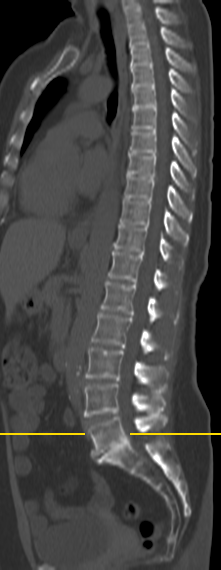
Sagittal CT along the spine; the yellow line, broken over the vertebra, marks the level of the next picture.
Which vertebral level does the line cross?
The line runs through the body of L5.
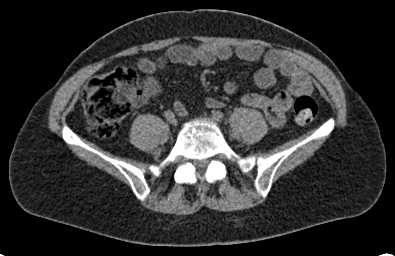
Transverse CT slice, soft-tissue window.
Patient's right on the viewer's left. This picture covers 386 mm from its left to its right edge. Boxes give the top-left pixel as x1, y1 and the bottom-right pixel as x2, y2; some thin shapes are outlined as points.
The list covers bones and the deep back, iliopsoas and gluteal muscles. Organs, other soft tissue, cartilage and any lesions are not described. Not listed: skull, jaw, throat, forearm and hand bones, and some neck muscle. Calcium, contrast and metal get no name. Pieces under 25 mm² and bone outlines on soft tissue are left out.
| Structure | Location |
|---|---|
| L5 vertebra | x1=162 y1=123 x2=238 y2=164 and x1=179 y1=166 x2=194 y2=182 and x1=207 y1=165 x2=221 y2=182 |
| left ilium | outline 330,118 334,120 332,130 287,156 275,168 268,193 262,197 255,187 259,158 271,157 291,148 |
| right ilium | outline 64,125 85,145 140,169 149,188 145,199 136,196 126,175 111,162 80,145 67,142 61,133 |
| sacrum | x1=238 y1=157 x2=255 y2=171 and x1=149 y1=165 x2=161 y2=176 |
| left deep back muscles | x1=209 y1=180 x2=254 y2=210 |
| right deep back muscles | x1=150 y1=180 x2=198 y2=213 |
| left gluteus medius | outline 318,138 323,138 323,145 314,156 289,173 276,176 279,166 287,157 |
| right gluteus medius | outline 70,146 78,146 114,166 123,174 125,182 116,179 108,171 79,159 70,151 |
| left psoas | x1=229 y1=108 x2=265 y2=140 |
| left iliacus | x1=267 y1=141 x2=289 y2=153 |
| right psoas | x1=130 y1=115 x2=168 y2=150 |